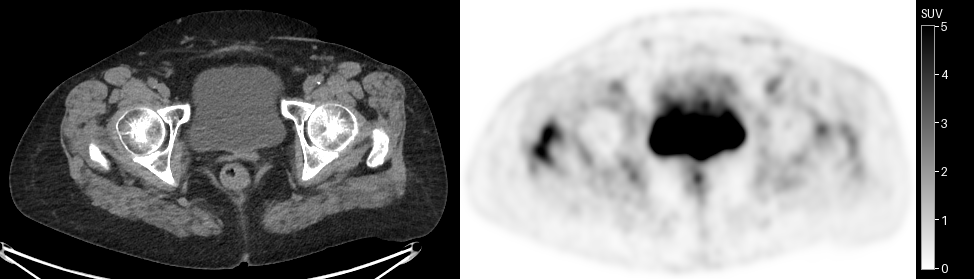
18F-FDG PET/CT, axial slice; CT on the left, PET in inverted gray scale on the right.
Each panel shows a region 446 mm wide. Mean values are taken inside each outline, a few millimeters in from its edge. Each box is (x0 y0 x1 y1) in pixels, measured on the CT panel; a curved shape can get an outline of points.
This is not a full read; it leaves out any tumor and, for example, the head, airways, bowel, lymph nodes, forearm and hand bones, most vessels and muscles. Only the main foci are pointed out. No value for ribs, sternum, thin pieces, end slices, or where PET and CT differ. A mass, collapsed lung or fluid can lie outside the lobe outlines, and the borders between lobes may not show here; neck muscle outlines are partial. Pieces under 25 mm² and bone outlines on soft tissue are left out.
Pelvic level.
Anatomy and uptake:
- Urinary bladder: (191 67 285 150); peak above SUV 5, the top of the scale
- Left femoral artery: (314 74 323 83)
- Right external iliac or femoral artery: (148 78 157 88)
- Left femoral vein: (302 78 314 92)
- Right external iliac or femoral vein: (157 84 169 98)
- Left gluteus maximus: (266 161 403 233); SUVmean 0.7
- Right gluteus maximus: outline 79,165 117,186 157,195 199,210 213,219 216,228 207,235 182,235 105,209 95,203 76,180 74,171; SUVmean 0.7
- Right gluteus medius: (63 110 94 162); SUVmean 1.0 away from the focus
- Right gluteus minimus: (96 113 101 125)
- Left iliopsoas: (312 73 349 102); SUVmean 1.0
- Right iliopsoas: (121 79 157 103); SUVmean 1.2
- Left hip bone around the acetabulum: outline 282,101 313,105 311,117 303,123 305,138 338,153 306,180 302,179 304,155 299,135 294,122 283,114; SUVmean 1.2
- Right hip bone around the acetabulum: outline 182,105 187,105 189,112 177,129 170,152 169,168 174,180 171,185 135,161 134,157 155,149 166,137 167,125 159,120 156,111; SUVmean 1.4
- Left femur: (308 103 360 152) and (368 129 388 165); SUVmean 0.8
- Right femur: (116 107 164 155) and (89 144 106 167); SUVmean 0.6
On PET there is increased uptake at (190 104 284 159), in or next to the urinary bladder (peak above SUV 5, the top of the scale).
Focal uptake at the edge of the right gluteus medius, at (77 128 92 156): peak above SUV 5, the top of the scale.